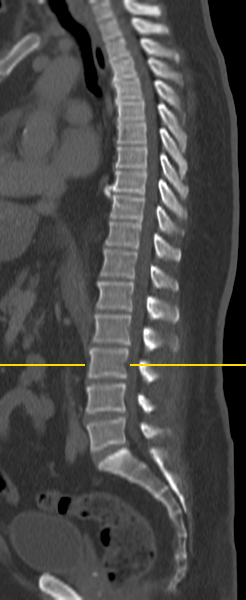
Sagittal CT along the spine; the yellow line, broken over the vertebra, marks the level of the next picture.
The line runs through the body of L3.
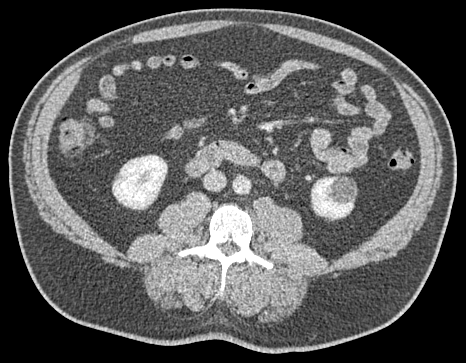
Axial CT, soft-tissue window.
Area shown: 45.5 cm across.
Body composition at L3:
Visceral fat: 422 cm²
Subcutaneous fat: 289 cm²
Skeletal muscle: 211 cm², mean density 34 HU